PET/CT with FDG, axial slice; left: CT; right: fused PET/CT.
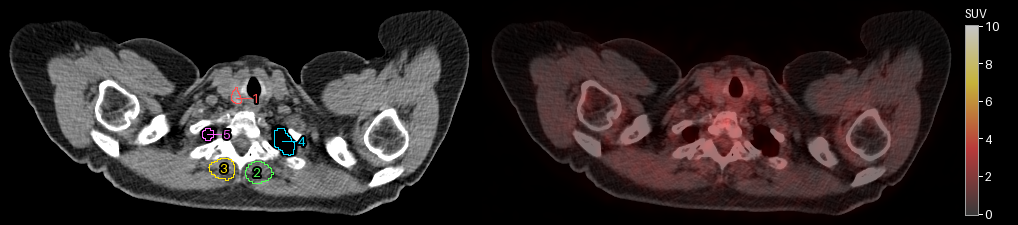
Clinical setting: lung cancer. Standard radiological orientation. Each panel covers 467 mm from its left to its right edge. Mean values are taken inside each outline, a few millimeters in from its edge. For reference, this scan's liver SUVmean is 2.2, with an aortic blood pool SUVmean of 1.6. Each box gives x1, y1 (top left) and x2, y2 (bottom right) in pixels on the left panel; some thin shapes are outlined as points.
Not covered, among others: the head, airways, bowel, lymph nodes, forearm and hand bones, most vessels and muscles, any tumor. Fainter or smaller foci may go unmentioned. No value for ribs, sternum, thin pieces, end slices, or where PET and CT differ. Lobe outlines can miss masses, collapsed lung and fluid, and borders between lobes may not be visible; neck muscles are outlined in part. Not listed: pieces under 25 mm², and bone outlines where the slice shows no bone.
Lower neck and top of the chest.
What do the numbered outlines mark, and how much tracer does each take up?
1: right lobe of the thyroid
2: left paraspinal muscles, mean SUV 1.1
3: right paraspinal muscles, mean SUV 1.2
4: upper lobe of the left lung
5: upper lobe of the right lung
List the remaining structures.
Left lobe of the thyroid: x1=266 y1=90 x2=271 y2=99
Left clavicle: x1=327 y1=138 x2=356 y2=166; mean SUV 0.8
Right clavicle: x1=129 y1=116 x2=167 y2=143; mean SUV 1.0
Left humerus: x1=364 y1=108 x2=407 y2=161; mean SUV 0.6
Right humerus: x1=95 y1=80 x2=138 y2=132; mean SUV 0.9
Left scapula: x1=370 y1=166 x2=400 y2=186; mean SUV 0.5
Right scapula: x1=92 y1=130 x2=117 y2=157; mean SUV 0.5
Vertebrae (parts of two levels): x1=226 y1=115 x2=259 y2=137 and x1=206 y1=141 x2=271 y2=167; mean SUV 2.3
Right ribs: x1=191 y1=121 x2=209 y2=132 and x1=192 y1=138 x2=220 y2=157
Left ribs: x1=288 y1=130 x2=301 y2=141 and x1=262 y1=139 x2=277 y2=154 and x1=285 y1=158 x2=304 y2=167